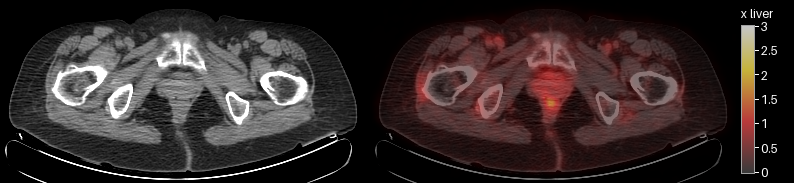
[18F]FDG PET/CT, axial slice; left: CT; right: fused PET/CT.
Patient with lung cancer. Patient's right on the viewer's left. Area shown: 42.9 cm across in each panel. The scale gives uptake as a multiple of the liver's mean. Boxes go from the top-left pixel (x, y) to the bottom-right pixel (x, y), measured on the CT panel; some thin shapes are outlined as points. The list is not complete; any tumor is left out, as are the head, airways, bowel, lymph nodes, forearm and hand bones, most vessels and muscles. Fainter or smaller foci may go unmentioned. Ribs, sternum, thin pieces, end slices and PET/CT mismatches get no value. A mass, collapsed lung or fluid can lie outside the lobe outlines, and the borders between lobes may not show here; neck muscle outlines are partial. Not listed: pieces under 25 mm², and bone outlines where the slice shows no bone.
The slice passes through the pelvis.
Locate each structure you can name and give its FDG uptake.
Outlined structures:
Right femoral artery: (116, 38) to (121, 45)
Right femoral vein: (125, 38) to (131, 44)
Left gluteus maximus: (206, 106) to (310, 145); mean uptake 0.2 times the liver's
Right gluteus maximus: (49, 105) to (158, 143); mean uptake 0.3 times the liver's
Left iliopsoas: (253, 57) to (269, 70)
Right iliopsoas: (92, 44) to (115, 60); mean uptake 0.3 times the liver's
Left ischium: (226, 92) to (248, 124); mean uptake 0.2 times the liver's
Left pubic bone: (182, 40) to (205, 71); mean uptake 0.4 times the liver's
Right ischium: (108, 84) to (132, 118); mean uptake 0.4 times the liver's
Right pubic bone: (156, 39) to (180, 67); mean uptake 0.5 times the liver's
Left femur: (260, 71) to (307, 105); mean uptake 0.2 times the liver's
Right femur: (53, 64) to (108, 105); mean uptake 0.2 times the liver's